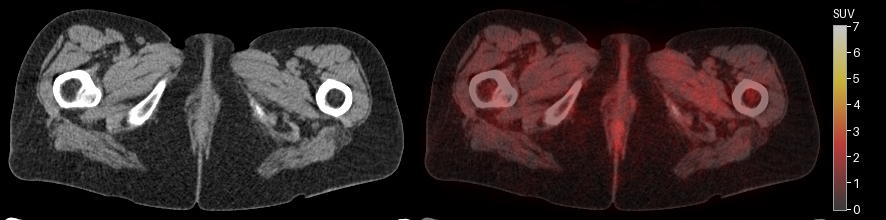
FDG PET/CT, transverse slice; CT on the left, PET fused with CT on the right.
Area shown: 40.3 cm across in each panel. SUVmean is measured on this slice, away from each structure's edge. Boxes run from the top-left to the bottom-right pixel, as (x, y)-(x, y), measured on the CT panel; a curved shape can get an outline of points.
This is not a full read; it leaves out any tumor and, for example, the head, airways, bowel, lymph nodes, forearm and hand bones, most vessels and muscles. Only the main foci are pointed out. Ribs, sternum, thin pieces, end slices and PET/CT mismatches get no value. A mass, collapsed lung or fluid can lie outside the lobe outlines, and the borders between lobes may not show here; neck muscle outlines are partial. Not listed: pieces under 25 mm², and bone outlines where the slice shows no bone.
Pelvic level.
Left gluteus maximus, (264, 127)-(345, 173), SUVmean 0.8. Right gluteus maximus (50, 121)-(138, 168): SUVmean 0.7. Left ischium: (251, 102)-(262, 116). Right inferior pubic (ischiopubic) ramus and ischium, outline (161, 80) (164, 80) (163, 92) (149, 116) (141, 124) (131, 124) (128, 112) (146, 99), SUVmean 1.1. Left femur (316, 79)-(351, 116): SUVmean 1.2. The right femur is at (53, 70)-(100, 107), SUVmean 1.1.